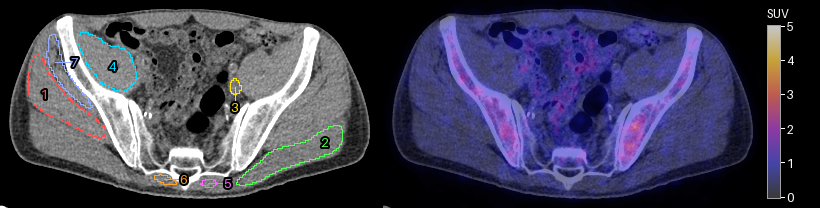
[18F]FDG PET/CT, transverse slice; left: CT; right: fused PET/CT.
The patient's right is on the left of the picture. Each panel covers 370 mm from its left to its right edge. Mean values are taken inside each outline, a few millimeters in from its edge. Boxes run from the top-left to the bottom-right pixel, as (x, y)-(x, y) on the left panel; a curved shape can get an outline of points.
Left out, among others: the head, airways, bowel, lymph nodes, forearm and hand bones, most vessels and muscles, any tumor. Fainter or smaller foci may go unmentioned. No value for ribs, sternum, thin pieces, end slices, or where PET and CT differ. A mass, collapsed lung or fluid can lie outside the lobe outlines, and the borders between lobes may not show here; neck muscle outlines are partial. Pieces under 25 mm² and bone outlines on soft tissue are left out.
Pelvic level.
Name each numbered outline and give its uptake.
1: right gluteus medius, mean SUV 0.5
2: left gluteus maximus, mean SUV 0.6
3: left iliac vein
4: right iliopsoas muscle, mean SUV 0.6
5: left paraspinal muscles
6: right paraspinal muscles
7: right gluteus minimus, mean SUV 0.6
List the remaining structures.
Left iliac artery: (230, 63)-(236, 71)
Right iliac artery: (136, 57)-(142, 65)
Right iliac vein: (137, 66)-(149, 81)
Right gluteus maximus: outline (31, 111) (39, 112) (101, 146) (121, 159) (141, 181) (120, 178) (40, 147) (29, 128); mean SUV 0.5
Left gluteus medius: outline (334, 52) (341, 57) (346, 75) (347, 101) (344, 108) (301, 133) (270, 144) (276, 129) (325, 87) (328, 62); mean SUV 0.6
Left gluteus minimus: outline (319, 42) (326, 43) (329, 48) (326, 76) (321, 87) (304, 104) (288, 110) (290, 103) (310, 81) (314, 52); mean SUV 0.6
Left iliopsoas muscle: (237, 34)-(304, 97); mean SUV 0.7
Left iliac bone: outline (305, 28) (315, 29) (319, 35) (307, 84) (276, 117) (252, 161) (237, 170) (237, 135) (246, 109) (260, 98) (272, 95) (288, 81) (305, 44); mean SUV 1.5
Right iliac bone: outline (66, 15) (72, 18) (73, 39) (87, 70) (106, 89) (118, 92) (127, 100) (136, 142) (135, 156) (133, 154) (127, 162) (114, 145) (99, 109) (66, 68) (62, 40) (57, 31) (57, 22); mean SUV 1.4
Sacrum: outline (133, 103) (141, 111) (145, 131) (152, 139) (150, 156) (159, 165) (168, 161) (174, 148) (198, 149) (206, 166) (215, 165) (225, 151) (223, 140) (242, 109) (233, 151) (233, 170) (227, 176) (200, 174) (185, 188) (164, 171) (145, 173) (136, 156) (137, 135) (130, 108); mean SUV 0.9